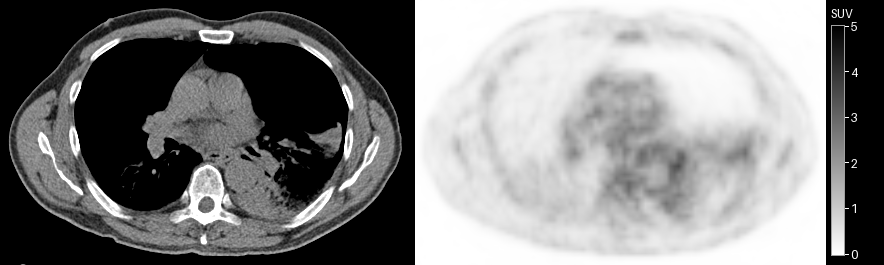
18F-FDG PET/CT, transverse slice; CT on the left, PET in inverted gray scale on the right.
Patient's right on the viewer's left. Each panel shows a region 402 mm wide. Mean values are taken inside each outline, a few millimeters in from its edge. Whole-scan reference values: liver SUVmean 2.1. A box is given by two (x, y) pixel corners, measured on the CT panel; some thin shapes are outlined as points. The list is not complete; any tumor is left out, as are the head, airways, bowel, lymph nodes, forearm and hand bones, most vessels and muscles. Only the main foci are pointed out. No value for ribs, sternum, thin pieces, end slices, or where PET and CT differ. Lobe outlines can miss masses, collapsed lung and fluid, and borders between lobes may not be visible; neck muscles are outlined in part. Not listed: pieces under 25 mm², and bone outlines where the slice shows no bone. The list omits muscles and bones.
Thoracic level.
| Structure | Location | Uptake |
|---|---|---|
| lower lobe of the right lung | (89, 144)-(200, 211) | mean SUV 0.9, below the liver |
| middle lobe of the right lung | (109, 72)-(171, 143) | - |
| upper lobe of the left lung | (204, 44)-(346, 129) | mean SUV 0.2, well below the liver |
| upper lobe of the right lung | (75, 39)-(208, 166) | mean SUV 0.4, well below the liver |
| left atrium | (206, 127)-(225, 141) | - |
| aorta | (174, 75)-(208, 112) and (224, 158)-(256, 191) | mean SUV 1.7, below the liver |
| pulmonary artery | (209, 73)-(243, 112) and (152, 127)-(185, 143) | mean SUV 1.5, below the liver |